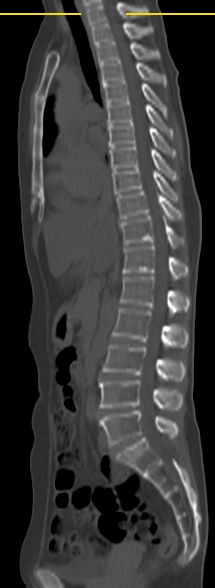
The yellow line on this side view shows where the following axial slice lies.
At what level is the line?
The line runs through the body of T1.
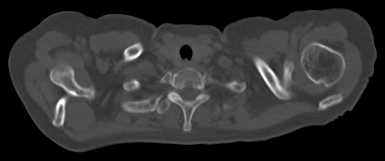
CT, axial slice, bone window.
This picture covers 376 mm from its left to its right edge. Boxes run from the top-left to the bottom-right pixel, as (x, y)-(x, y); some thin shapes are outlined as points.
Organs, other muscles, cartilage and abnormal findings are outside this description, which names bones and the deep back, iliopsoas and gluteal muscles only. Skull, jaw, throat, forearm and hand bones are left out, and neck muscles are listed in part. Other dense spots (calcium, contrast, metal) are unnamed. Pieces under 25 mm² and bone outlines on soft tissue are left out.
T1 vertebra: (170, 68)-(204, 90) and outline (170, 93) (177, 94) (185, 102) (192, 102) (199, 94) (209, 96) (209, 99) (193, 111) (190, 130) (184, 130) (184, 113) (180, 105) (168, 99). Part of T2: (158, 100)-(169, 113). Left 1st rib: (225, 81)-(245, 93). The right 1st rib is at (124, 80)-(139, 90) and (160, 73)-(169, 82). Right 2nd rib at (123, 98)-(158, 111). The left clavicle is at outline (255, 58) (262, 60) (286, 87) (293, 90) (295, 94) (292, 98) (282, 99) (273, 93) (259, 71). Right clavicle at (123, 43)-(142, 62). Left humerus at (301, 42)-(344, 87). Right humerus: (52, 56)-(71, 69). The left scapula is at (319, 93)-(341, 108) and (281, 62)-(293, 88). Right scapula: (49, 68)-(95, 125). Left deep back muscles: (193, 104)-(219, 126). Right deep back muscles: (157, 106)-(182, 125).